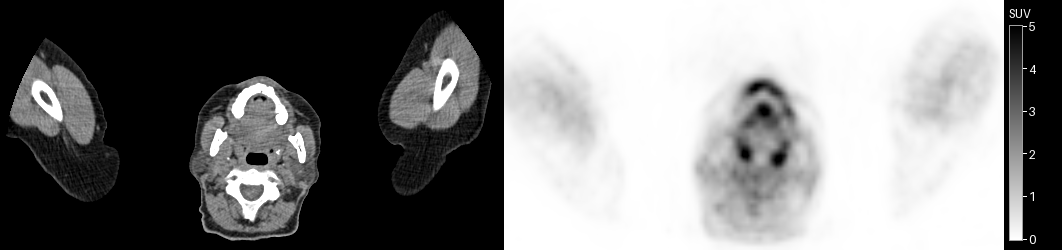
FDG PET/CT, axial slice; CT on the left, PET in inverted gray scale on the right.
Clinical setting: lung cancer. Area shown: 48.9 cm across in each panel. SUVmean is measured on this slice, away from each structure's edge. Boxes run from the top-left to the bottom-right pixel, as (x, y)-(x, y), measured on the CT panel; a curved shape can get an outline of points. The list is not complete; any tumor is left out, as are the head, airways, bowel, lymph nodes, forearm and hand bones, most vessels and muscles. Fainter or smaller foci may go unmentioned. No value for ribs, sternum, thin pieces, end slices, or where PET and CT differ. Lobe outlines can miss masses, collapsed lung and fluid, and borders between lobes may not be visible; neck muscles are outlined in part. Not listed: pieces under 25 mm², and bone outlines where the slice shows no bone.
Level of the upper cervical spine.
The left humerus is at (434, 57)-(458, 108), SUVmean about 1.2. The right humerus is at (31, 79)-(61, 119), SUVmean about 1.2. The cervical vertebra is at (226, 169)-(278, 220), SUVmean about 2.6.
There is a focus of increased uptake at the level of the upper neck, right of the midline, in front of the spine (peak over SUV 5, where the scale ends), at (233, 137)-(248, 163). A focus of increased uptake lies at the level of the upper neck, over 4 cm in front of the spine, near the midline, at (239, 102)-(275, 128); peak over SUV 5, where the scale ends. A focus of increased uptake lies at the level of the upper neck, left of the midline, in front of the spine, at (266, 140)-(284, 168); peak over SUV 5, where the scale ends. A focus of increased uptake lies at the level of the upper neck, over 4 cm in front of the spine, near the midline, at (242, 80)-(278, 99); peak over SUV 5, where the scale ends. There is a focus of increased uptake at the level of the upper neck, over 4 cm in front of the spine (peak SUV 3.8 in this picture), at (278, 104)-(288, 117).